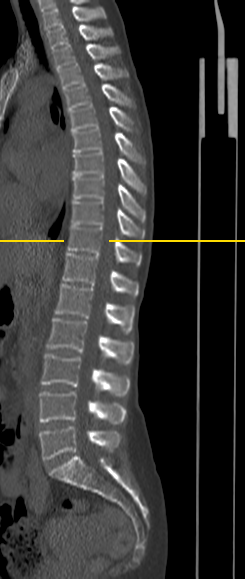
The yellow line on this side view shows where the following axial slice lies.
The line runs through the body of T11.
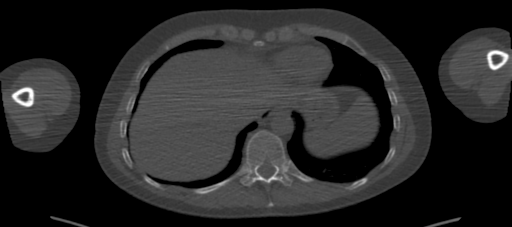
Axial CT, bone window.
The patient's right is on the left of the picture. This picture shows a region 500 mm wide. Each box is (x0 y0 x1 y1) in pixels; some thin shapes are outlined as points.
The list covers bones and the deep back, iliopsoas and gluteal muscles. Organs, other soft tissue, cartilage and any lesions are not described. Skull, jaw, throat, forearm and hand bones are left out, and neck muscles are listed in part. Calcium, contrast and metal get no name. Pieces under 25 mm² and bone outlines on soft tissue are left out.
Structures:
T11 vertebra: (240 130 291 185)
Left 5th rib: (343 37 364 54)
Left 6th rib: (380 66 390 80)
Left 7th rib: (388 89 396 105)
Left 8th rib: (394 115 399 129)
Left 9th rib: (381 147 394 166)
Left 10th rib: (346 178 367 189)
Left 11th rib: (286 161 311 181)
Right 6th rib: (137 63 148 79)
Right 7th rib: (126 97 134 112)
Right 8th rib: (120 121 125 137)
Right 9th rib: (123 149 131 168)
Right 10th rib: (144 175 162 188)
Right 11th rib: (195 180 229 193) and (239 165 247 174)
Left humerus: (486 49 509 70)
Right humerus: (11 86 35 107)
Left deep back muscles: (274 183 333 205)
Right deep back muscles: (208 184 263 206)